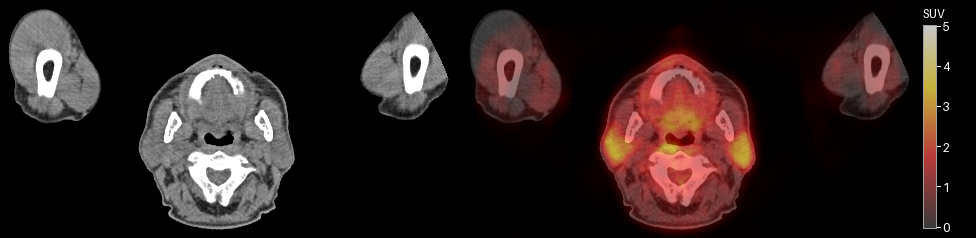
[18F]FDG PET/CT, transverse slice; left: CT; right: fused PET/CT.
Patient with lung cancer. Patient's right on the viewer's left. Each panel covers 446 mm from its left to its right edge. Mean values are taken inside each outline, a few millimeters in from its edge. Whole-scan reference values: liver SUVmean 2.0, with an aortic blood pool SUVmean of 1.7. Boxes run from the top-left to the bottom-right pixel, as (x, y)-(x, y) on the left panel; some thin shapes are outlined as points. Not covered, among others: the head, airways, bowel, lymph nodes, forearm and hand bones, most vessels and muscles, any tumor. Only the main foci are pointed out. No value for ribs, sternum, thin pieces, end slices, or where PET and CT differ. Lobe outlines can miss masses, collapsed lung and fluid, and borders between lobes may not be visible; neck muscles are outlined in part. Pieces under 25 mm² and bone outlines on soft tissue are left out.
Level of the upper cervical spine.
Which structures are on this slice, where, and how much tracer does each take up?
[{"structure": "left humerus", "location": "(403, 42)-(428, 93)", "uptake": "mean SUV 0.8"}, {"structure": "right humerus", "location": "(36, 47)-(61, 98)", "uptake": "mean SUV 0.8"}, {"structure": "cervical vertebra", "location": "(189, 152)-(254, 205)", "uptake": "mean SUV 1.7"}]
Focal uptake at the level of the upper neck, far right of the midline, at (145, 133)-(167, 160): SUV up to 3.5 here. A focus of increased uptake lies at the level of the upper neck, far left of the midline, at (271, 135)-(288, 165); SUV up to 3.5 here. Focal uptake at the level of the upper neck, near the midline, next to the spine, at (198, 144)-(217, 153): SUV up to 3.5 here. A focus of increased uptake lies at the level of the upper neck, near the midline, in front of the spine, at (203, 111)-(238, 129); SUV up to 3.1 here. Uptake next to a vertebra can come from degenerative change or muscle, though infection, inflammation or a tumor can look alike.